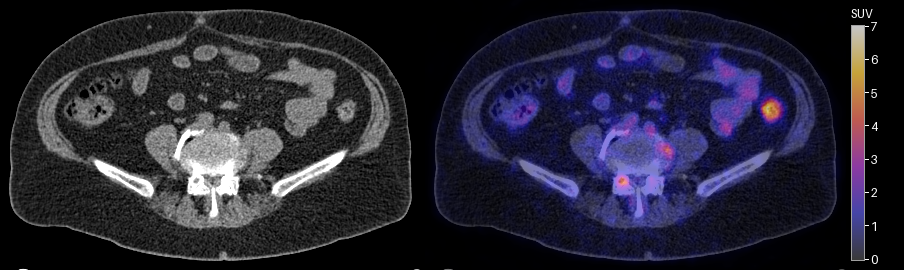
FDG PET/CT, axial view; CT on the left, PET fused with CT on the right.
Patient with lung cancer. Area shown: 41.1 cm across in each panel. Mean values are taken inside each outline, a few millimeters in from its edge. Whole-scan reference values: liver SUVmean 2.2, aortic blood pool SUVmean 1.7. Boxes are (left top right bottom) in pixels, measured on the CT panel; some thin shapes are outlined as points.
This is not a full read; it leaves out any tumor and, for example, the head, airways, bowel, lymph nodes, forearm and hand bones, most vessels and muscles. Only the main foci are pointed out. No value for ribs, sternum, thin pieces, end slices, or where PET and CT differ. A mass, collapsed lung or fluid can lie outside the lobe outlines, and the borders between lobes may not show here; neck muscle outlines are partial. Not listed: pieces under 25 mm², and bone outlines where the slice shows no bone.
Lower abdomen, at the iliac crests.
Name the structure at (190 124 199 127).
Right common iliac vein.
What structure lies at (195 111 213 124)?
Right common iliac artery.
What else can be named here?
Left common iliac vein: (200 125 214 130)
Left deep back muscles: (221 194 273 226); SUVmean about 0.8
Right ilium: outline 92,158 135,178 145,179 153,187 151,197 144,197 122,181 101,172; SUVmean about 1.2
Right deep back muscles: (154 191 208 226); SUVmean about 0.7
Right psoas: (147 125 176 167); SUVmean about 1.0
Vertebrae (parts of two levels): (175 131 194 157) and (187 161 239 193) and (254 174 260 178) and (194 184 208 193) and (217 184 231 193) and (212 188 214 201) and (210 202 216 215)
Left common iliac artery: (218 121 229 132)
Left ilium: outline 341,150 346,150 342,160 330,169 301,181 282,197 272,193 272,187 278,181; SUVmean about 1.1
Left psoas: (244 128 280 166); SUVmean about 0.9
There is also increased uptake at (337 101 353 117) (peak SUV 6.4 in this picture), outside the named organs.